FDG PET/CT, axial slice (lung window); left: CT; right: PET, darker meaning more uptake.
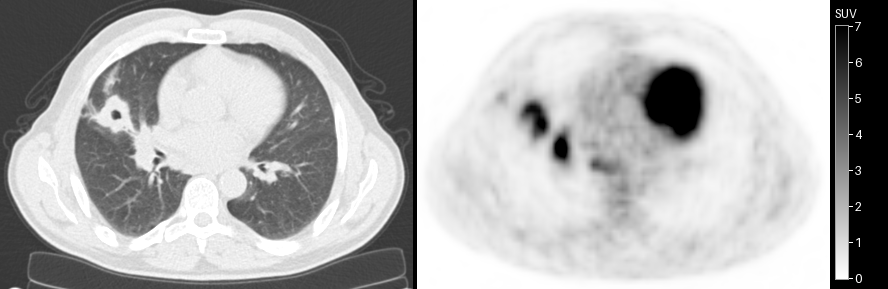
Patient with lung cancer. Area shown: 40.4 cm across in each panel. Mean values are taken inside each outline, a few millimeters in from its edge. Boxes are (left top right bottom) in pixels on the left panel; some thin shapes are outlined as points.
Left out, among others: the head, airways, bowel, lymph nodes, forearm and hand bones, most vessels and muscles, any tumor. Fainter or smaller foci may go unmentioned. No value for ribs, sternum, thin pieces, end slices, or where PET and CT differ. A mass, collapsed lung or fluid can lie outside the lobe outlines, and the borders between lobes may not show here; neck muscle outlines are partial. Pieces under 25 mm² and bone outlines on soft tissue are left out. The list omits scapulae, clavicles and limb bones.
The slice passes through the chest.
Anatomy and uptake:
- Left lower lobe: (227 128 337 238); SUVmean about 0.5
- Right lower lobe: (75 128 181 236); SUVmean about 0.6
- Right middle lobe: outline 190,43 197,50 176,61 162,76 155,92 146,96 152,105 151,114 140,118 138,123 139,105 134,93 111,84 96,98 100,89 96,79 102,73 124,68 130,63 171,59 and (78 109 107 138) and (121 145 128 155); SUVmean about 0.6
- Left upper lobe: outline 226,43 263,43 308,66 328,96 334,127 306,136 275,158 272,156 269,152 286,140 294,118 295,84 276,62 236,53 222,45; SUVmean about 0.5
- Right upper lobe: outline 159,42 189,44 168,59 130,62 104,72 130,52
- Myocardium: (227 73 280 130); over SUV 7, where the scale ends
- Left atrium: (176 123 237 162); SUVmean about 2.0
- Right atrium: (158 74 185 116); SUVmean about 2.0
- Right ventricle: (192 51 254 98); SUVmean about 2.9
- Aorta: (181 88 220 121) and (219 169 246 198); SUVmean about 1.9
- Left deep back muscles: (207 236 251 261); SUVmean about 0.9
- Right deep back muscles: (156 236 195 262); SUVmean about 1.1
- Sternum: (187 28 226 43)
- Vertebrae (parts of two levels): (166 179 235 241) and (198 239 205 250); SUVmean about 2.3
- Right ribs: (87 46 123 87) and (72 176 89 216) and (179 209 184 216) and outline 166,221 169,222 160,241 153,241 135,249 132,247 139,237 145,236 and (98 228 117 245)
- Left ribs: (335 106 346 172) and outline 335,202 337,202 337,205 325,227 317,235 313,235 315,232 313,226 316,220 and (249 235 297 255)
Focal uptake in the chest, right of the midline, at (135 129 152 163): peak over SUV 7, where the scale ends. A focus of increased uptake lies in the right lung field, at (103 100 132 138); peak over SUV 7, where the scale ends. There is a focus of increased uptake in the chest, right of the midline (peak SUV 4.9 in this picture), at (173 162 198 173).